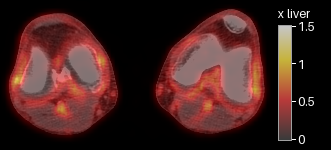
[18F]FDG PET/CT, transverse slice; PET fused with CT.
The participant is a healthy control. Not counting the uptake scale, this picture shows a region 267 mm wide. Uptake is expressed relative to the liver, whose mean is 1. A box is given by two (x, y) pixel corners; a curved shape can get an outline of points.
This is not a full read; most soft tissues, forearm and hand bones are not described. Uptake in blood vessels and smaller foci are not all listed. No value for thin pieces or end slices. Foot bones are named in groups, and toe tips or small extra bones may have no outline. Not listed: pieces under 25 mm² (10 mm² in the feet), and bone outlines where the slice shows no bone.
Knee region.
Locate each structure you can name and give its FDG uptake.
The left femur is at (172, 34)-(252, 104), mean uptake 0.1 times the liver's. The right femur is at (66, 42)-(102, 86) and (19, 46)-(50, 95), mean uptake 0.1 times the liver's. The left patella is at (223, 14)-(246, 31), mean uptake 0.1 times the liver's. The right tibia is at (52, 66)-(70, 89) and (91, 86)-(99, 92).
There is a focus of increased uptake in the right knee region, next to the right femur (peak uptake 1.0 times the liver's mean), at (13, 75)-(21, 83). There is a focus of increased uptake in the left knee region, next to the left femur (peak uptake 1.0 times the liver's mean), at (253, 83)-(257, 92). A blood vessel, other physiologic uptake, inflammation or a lesion can look like this.